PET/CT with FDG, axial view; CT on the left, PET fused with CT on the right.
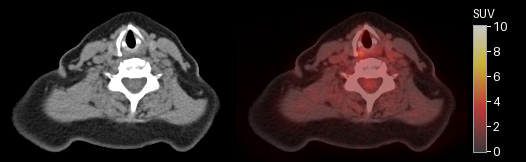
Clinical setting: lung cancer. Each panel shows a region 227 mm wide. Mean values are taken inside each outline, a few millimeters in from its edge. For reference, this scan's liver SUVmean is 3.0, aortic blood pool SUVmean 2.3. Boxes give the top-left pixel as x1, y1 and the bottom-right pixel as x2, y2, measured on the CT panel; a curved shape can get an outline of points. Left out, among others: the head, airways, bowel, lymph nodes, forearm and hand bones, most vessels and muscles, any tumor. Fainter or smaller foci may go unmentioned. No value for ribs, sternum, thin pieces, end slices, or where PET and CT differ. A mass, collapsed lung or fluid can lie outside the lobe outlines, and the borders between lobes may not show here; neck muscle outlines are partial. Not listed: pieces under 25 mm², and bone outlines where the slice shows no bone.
Middle of the neck.
Left thyroid lobe: x1=148 y1=41 x2=154 y2=50. The right thyroid lobe is at x1=108 y1=45 x2=113 y2=53. Left deep back muscles (part), x1=141 y1=95 x2=163 y2=116, SUVmean 1.6. Right deep back muscles (part) x1=97 y1=94 x2=123 y2=116: SUVmean 1.6. Cervical vertebrae (parts of two levels): x1=124 y1=58 x2=143 y2=66 and outline 121,63 127,70 142,70 148,63 150,75 160,74 157,88 144,93 137,100 134,111 123,91 109,88 110,78 106,74 119,74.